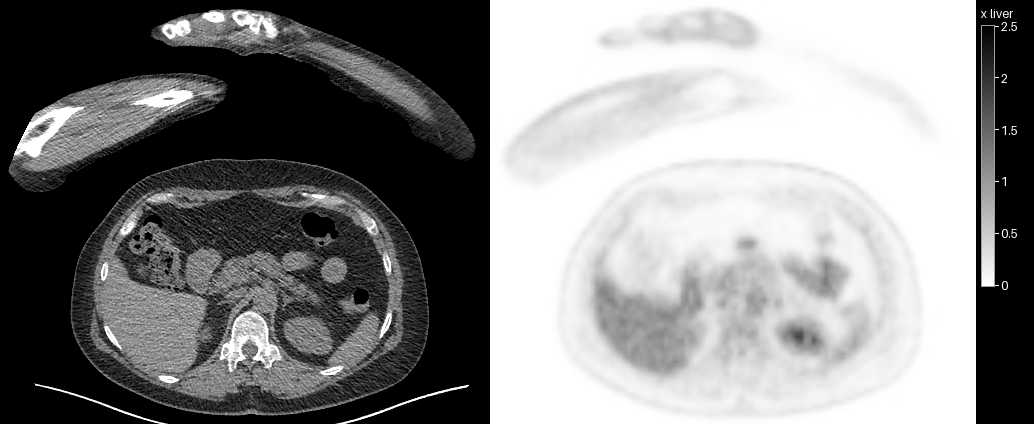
[18F]FDG PET/CT, transverse slice; CT on the left, PET in inverted gray scale on the right.
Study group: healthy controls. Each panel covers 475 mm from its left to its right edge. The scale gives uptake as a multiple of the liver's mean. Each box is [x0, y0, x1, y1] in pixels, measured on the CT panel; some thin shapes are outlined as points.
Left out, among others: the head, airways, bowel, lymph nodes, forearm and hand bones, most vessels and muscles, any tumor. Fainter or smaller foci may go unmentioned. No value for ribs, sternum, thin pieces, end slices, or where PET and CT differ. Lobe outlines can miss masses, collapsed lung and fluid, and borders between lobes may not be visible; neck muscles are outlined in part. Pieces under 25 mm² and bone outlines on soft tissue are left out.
Abdomen.
The left adrenal gland is at [281, 292, 294, 309]. Right adrenal gland at [218, 301, 233, 305]. Gallbladder: [134, 261, 148, 277]. Left kidney [284, 318, 331, 354]: mean uptake 1.2 times the liver's. Liver, [103, 256, 208, 372], here 0.9 times the whole liver's mean. Pancreas, outline 255,252 271,253 286,275 313,290 322,303 317,305 284,288 265,268 249,268 237,283 225,285 218,280 229,260, mean uptake 0.6 times the liver's. The spleen is at [328, 312, 379, 364], mean uptake 0.6 times the liver's. Stomach at [198, 247, 219, 259]. The aorta is at [254, 289, 274, 312], mean uptake 0.9 times the liver's. The inferior vena cava is at [225, 289, 242, 300]. Portal and splenic vein at [215, 281, 224, 288]. Left deep back muscles [256, 364, 315, 395]: mean uptake 0.3 times the liver's. Right deep back muscles, [185, 365, 246, 395], mean uptake 0.3 times the liver's. Vertebra, [228, 311, 272, 370], mean uptake 0.7 times the liver's. Right ribs at [120, 227, 127, 233] and [100, 264, 107, 280] and [105, 327, 121, 349] and [221, 344, 229, 357] and [159, 376, 178, 381]. The left ribs are at [367, 219, 376, 232] and [384, 254, 390, 272] and [381, 313, 390, 337] and [270, 346, 279, 357] and [320, 367, 341, 373].